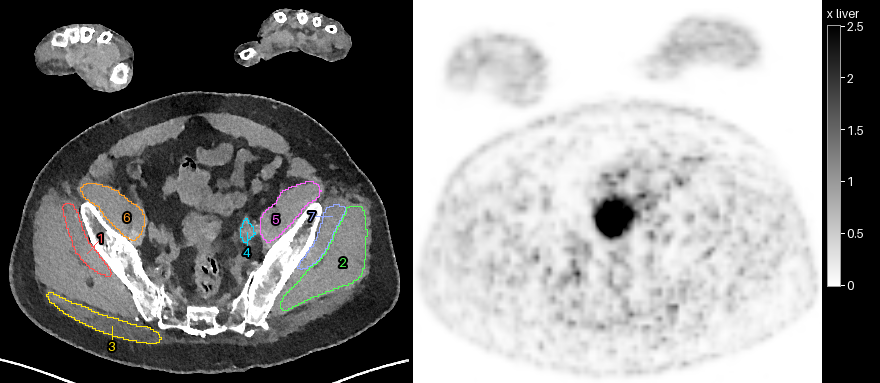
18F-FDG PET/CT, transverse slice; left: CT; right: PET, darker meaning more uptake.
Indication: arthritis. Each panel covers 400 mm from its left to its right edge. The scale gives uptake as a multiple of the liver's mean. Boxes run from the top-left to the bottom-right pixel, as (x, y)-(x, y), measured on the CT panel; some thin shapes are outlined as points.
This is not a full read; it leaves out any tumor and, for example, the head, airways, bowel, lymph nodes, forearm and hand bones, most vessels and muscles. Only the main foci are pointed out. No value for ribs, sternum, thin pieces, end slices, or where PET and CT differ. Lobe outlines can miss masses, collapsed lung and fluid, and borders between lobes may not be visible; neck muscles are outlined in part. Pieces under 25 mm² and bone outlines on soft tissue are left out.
The slice passes through the pelvis.
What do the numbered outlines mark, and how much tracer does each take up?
1: right gluteus minimus, about 0.4 x liver
2: left gluteus medius, about 0.3 x liver
3: right gluteus maximus, about 0.3 x liver
4: left iliac vein
5: left iliopsoas muscle, about 0.3 x liver
6: right iliopsoas muscle, about 0.3 x liver
7: left gluteus minimus, about 0.3 x liver
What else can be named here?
Bladder: (184, 213)-(217, 241); peak above the display maximum of 2.5 x liver
Left iliac artery: (252, 220)-(256, 233)
Right iliac artery: (149, 223)-(158, 236)
Right iliac vein: (156, 229)-(168, 243)
Right paraspinal muscles: (174, 334)-(188, 340)
Left gluteus maximus: outline (336, 295) (342, 295) (344, 300) (330, 313) (290, 333) (265, 336) (272, 326) (289, 315); about 0.3 x liver
Right gluteus medius: (35, 209)-(130, 311); about 0.4 x liver
Left iliac bone: outline (313, 202) (322, 209) (314, 238) (275, 295) (262, 324) (252, 324) (249, 322) (249, 289) (253, 275) (260, 270) (273, 242) and (247, 329)-(255, 336); about 0.4 x liver
Right iliac bone: outline (88, 200) (112, 228) (133, 243) (142, 273) (159, 294) (156, 311) (148, 319) (144, 319) (138, 310) (131, 289) (92, 244) (81, 215) (81, 206); about 0.5 x liver
Sacrum: (157, 282)-(249, 336); about 0.5 x liver
On PET there is increased uptake at (182, 197)-(221, 237), in or next to the bladder (peak above the display maximum of 2.5 x liver). The bladder's uptake reaches beyond its CT outline.